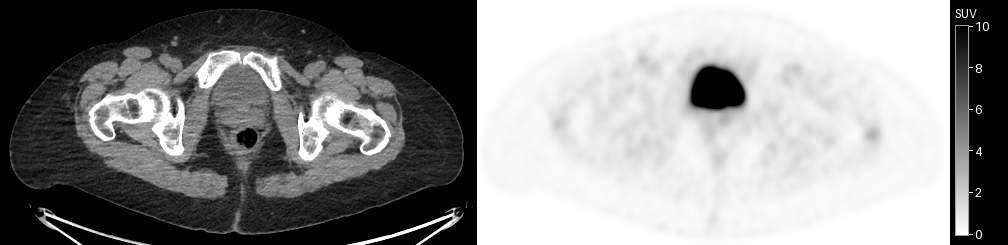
FDG PET/CT, axial view; left: CT; right: PET, darker meaning more uptake.
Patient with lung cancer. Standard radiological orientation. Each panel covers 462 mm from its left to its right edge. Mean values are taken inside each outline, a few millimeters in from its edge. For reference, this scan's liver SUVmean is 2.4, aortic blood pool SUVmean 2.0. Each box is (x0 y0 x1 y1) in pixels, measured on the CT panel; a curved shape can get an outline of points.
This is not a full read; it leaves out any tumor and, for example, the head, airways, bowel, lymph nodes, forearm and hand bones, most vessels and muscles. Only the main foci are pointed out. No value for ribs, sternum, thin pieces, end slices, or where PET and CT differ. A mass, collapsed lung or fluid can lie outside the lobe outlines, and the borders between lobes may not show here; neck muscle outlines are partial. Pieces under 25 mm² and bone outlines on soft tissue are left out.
Pelvis.
Outlined structures:
Urinary bladder: (213 65 267 103); peak above SUV 10, the top of the scale
Left femoral artery: (316 61 324 70)
Right femoral artery: (159 54 169 64)
Left femoral vein: (304 64 317 77)
Right femoral vein: (168 58 181 69)
Left gluteus maximus: (259 156 387 197); SUVmean 0.8
Right gluteus maximus: (88 140 222 197); SUVmean 0.8
Left iliopsoas: (320 70 359 101); SUVmean 1.1
Right iliopsoas: (131 62 164 82); SUVmean 1.1
Left acetabulum and ischium: (298 112 327 159); SUVmean 1.1
Left pubic bone: (243 53 280 90); SUVmean 1.7
Right acetabulum and ischium: (152 99 183 155); SUVmean 1.2
Right pubic bone: (197 51 239 88); SUVmean 1.8
Left femur: (311 93 389 154); SUVmean 0.6
Right femur: (90 87 169 140); SUVmean 0.8